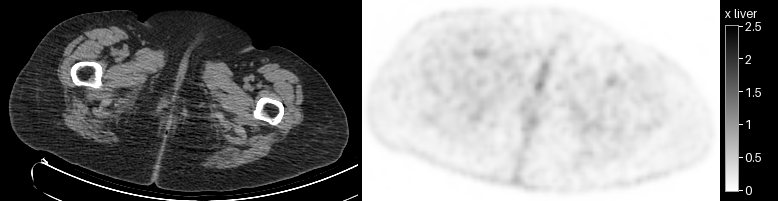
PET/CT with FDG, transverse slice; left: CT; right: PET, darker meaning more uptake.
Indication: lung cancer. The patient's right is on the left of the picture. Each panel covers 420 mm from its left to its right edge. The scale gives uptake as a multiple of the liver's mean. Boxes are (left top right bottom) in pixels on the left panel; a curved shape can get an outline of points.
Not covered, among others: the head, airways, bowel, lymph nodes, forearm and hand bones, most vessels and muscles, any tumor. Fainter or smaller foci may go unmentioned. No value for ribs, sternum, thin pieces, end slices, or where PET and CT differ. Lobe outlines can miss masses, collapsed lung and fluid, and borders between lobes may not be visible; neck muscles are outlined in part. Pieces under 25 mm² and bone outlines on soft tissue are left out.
Upper thighs.
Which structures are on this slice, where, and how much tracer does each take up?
[{"structure": "left gluteus maximus", "location": "(208 133 277 167)", "uptake": "mean uptake 0.3 times the liver's"}, {"structure": "right gluteus maximus", "location": "(65 97 113 142)", "uptake": "mean uptake 0.3 times the liver's"}, {"structure": "left femur", "location": "(253 97 283 124)", "uptake": "mean uptake 0.2 times the liver's"}, {"structure": "right femur", "location": "(70 62 101 88)", "uptake": "mean uptake 0.4 times the liver's"}]